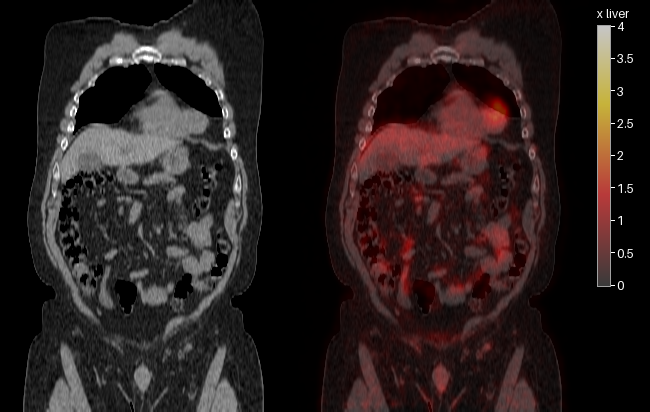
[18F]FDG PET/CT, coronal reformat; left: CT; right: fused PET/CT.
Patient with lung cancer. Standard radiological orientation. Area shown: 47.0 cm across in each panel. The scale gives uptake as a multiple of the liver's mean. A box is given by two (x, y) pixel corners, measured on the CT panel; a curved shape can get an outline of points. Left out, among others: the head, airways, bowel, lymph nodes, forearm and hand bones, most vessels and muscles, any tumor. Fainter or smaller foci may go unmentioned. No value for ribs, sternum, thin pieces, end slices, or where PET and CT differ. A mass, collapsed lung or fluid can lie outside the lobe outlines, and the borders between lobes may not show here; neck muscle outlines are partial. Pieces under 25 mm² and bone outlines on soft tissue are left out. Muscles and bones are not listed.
The plane lies in the front part of the trunk.
Anatomy and uptake:
Gallbladder: (79, 153)-(102, 171); mean uptake 0.6 times the liver's
Liver: (60, 125)-(178, 183); mean uptake on this slice 0.8 times the whole liver's mean
Right middle lobe: (76, 94)-(138, 127); mean uptake 0.2 times the liver's
Left upper lobe: outline (154, 66) (165, 66) (166, 69) (185, 69) (194, 78) (199, 78) (208, 87) (208, 90) (215, 94) (221, 114) (212, 114) (211, 106) (202, 96) (190, 96) (187, 102) (177, 90) (171, 90) (170, 86) (162, 83); mean uptake 0.2 times the liver's
Right upper lobe: (86, 66)-(149, 96); mean uptake 0.2 times the liver's
Pancreas: (143, 172)-(175, 183); mean uptake 0.3 times the liver's
Stomach: (162, 144)-(189, 174) and (127, 172)-(138, 183); mean uptake 0.6 times the liver's
Myocardium: (180, 109)-(207, 133)
Left ventricle: (190, 115)-(202, 130)
Right ventricle: (137, 91)-(188, 136); mean uptake 0.7 times the liver's